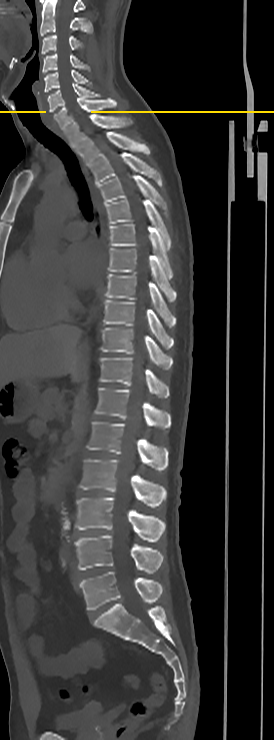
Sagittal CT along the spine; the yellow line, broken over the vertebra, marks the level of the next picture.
The slice is at C7.
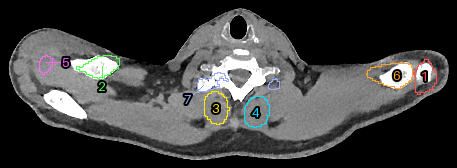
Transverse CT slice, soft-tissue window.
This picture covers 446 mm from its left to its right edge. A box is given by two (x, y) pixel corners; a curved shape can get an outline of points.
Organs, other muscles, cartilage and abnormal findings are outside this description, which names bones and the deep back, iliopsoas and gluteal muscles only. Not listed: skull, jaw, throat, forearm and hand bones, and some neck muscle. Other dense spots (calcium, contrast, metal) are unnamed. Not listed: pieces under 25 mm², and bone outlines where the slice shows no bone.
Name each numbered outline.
1: left scapula
2: right clavicle
3: right deep back muscles (part)
4: left deep back muscles (part)
5: right humerus
6: left clavicle
7: T1 vertebra
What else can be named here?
C7 vertebra: outline (229, 56) (253, 58) (263, 67) (276, 67) (277, 72) (266, 74) (267, 81) (260, 88) (243, 92) (254, 72) (223, 69) (219, 63) (203, 69) and (220, 81)-(234, 94)
Right scapula: (51, 93)-(90, 121)